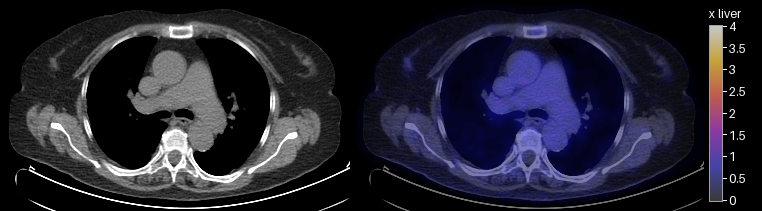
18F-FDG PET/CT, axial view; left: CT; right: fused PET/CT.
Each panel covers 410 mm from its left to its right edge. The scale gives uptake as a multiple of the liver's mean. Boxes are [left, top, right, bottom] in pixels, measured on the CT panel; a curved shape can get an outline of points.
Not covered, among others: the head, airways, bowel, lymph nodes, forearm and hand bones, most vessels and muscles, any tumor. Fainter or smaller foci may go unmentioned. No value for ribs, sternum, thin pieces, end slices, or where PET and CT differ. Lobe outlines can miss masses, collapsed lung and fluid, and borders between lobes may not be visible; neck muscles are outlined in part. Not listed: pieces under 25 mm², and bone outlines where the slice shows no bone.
Thoracic level.
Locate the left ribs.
At [235, 40, 255, 57] and [270, 94, 274, 111] and [260, 127, 269, 145] and outline 190,149 196,164 207,174 228,176 242,171 230,181 205,179 198,174 188,160 187,153.
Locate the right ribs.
At [112, 37, 126, 47] and [82, 78, 87, 95] and [84, 120, 91, 138] and outline 160,147 163,151 162,156 144,173 118,175 106,165 122,170 137,170 148,164 159,152.
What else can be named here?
Upper lobe of the right lung: [87, 37, 163, 160]; about 0.3 x liver
Left paraspinal muscles: [177, 171, 201, 186]
Right paraspinal muscles: [145, 169, 170, 183]; about 0.5 x liver
Aorta: [152, 52, 185, 84] and [188, 121, 213, 150]; about 0.8 x liver
Sternum: [169, 26, 192, 38]
Right scapula: [51, 123, 99, 166]
Lower lobe of the left lung: [195, 143, 247, 174]; about 0.3 x liver
Left scapula: [248, 132, 296, 173]
Pulmonary artery: [148, 63, 222, 129]; about 0.8 x liver
Upper lobe of the left lung: [197, 39, 269, 153]; about 0.2 x liver
Lower lobe of the right lung: outline 163,124 165,127 145,164 137,168 128,168 116,161 140,156 154,143 156,133
Vertebrae (parts of two levels): [163, 130, 186, 151] and outline 167,145 174,148 166,154 169,164 174,168 182,158 182,152 179,149 183,150 185,161 197,176 183,167 176,169 164,166 149,173 151,168 163,158 and [169, 168, 177, 180]